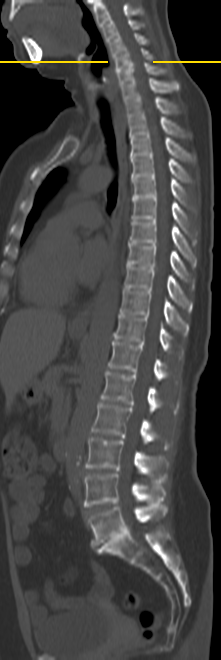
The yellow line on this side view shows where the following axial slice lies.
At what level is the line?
Level: C5.
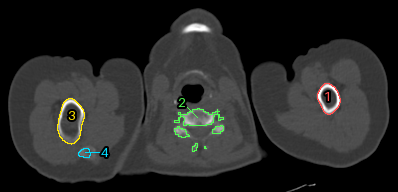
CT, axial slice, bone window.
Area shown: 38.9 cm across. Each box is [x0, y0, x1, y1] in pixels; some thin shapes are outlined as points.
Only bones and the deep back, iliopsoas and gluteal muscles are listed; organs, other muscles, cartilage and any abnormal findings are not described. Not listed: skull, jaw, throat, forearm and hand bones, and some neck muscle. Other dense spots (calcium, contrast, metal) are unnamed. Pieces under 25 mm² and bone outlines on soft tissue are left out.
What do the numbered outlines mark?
1: left humerus
2: C5
3: right humerus
4: right scapula
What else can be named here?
Left paraspinal muscles (part): [210, 141, 219, 153]
Right paraspinal muscles (part): [175, 148, 183, 153]